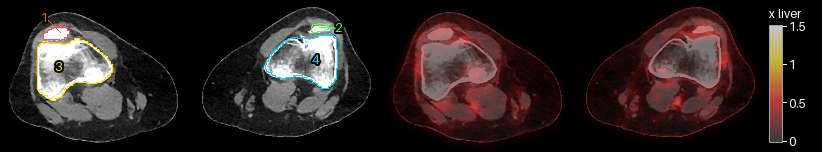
FDG PET/CT, axial slice; left: CT; right: fused PET/CT.
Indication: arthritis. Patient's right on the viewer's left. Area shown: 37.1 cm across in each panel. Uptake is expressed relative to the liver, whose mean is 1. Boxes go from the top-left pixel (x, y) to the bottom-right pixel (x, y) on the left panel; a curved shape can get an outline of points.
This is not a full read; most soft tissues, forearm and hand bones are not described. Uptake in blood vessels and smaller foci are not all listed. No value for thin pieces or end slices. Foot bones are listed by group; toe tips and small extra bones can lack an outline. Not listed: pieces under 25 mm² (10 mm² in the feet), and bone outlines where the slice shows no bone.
Knee region.
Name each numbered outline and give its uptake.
1: right patella, mean uptake 0.3 times the liver's
2: left patella
3: right femur, mean uptake 0.1 times the liver's
4: left femur, mean uptake 0.1 times the liver's